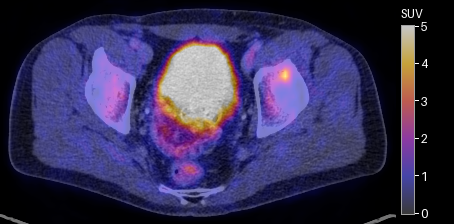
FDG PET/CT, axial view; PET fused with CT.
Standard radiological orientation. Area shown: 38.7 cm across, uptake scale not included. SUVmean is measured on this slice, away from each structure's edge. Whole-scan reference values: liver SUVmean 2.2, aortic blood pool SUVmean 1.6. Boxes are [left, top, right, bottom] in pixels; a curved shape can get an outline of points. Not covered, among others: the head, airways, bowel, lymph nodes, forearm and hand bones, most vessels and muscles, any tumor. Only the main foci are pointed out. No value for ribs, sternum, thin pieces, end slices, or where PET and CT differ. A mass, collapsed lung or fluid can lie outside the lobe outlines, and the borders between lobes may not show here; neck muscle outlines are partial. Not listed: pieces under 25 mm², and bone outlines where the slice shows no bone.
Pelvis.
[{"structure": "urinary bladder", "location": "[169, 43, 228, 100]", "uptake": "peak above SUV 5, the top of the scale"}, {"structure": "left external iliac or femoral artery", "location": "[251, 40, 262, 50]"}, {"structure": "right external iliac artery", "location": "[130, 37, 138, 47]"}, {"structure": "left external iliac or femoral vein", "location": "[242, 49, 253, 73]"}, {"structure": "right external iliac vein", "location": "[137, 43, 152, 62]", "uptake": "SUVmean 1.0, below the liver"}, {"structure": "left gluteus maximus", "location": "[226, 120, 361, 198]", "uptake": "SUVmean 0.6"}, {"structure": "right gluteus maximus", "location": "outline 39,114 62,128 85,131 118,148 152,180 162,198 146,198 85,170 46,161 36,144", "uptake": "SUVmean 0.8"}, {"structure": "left gluteus medius", "location": "[311, 60, 355, 130]", "uptake": "SUVmean 0.8"}, {"structure": "right gluteus medius", "location": "[33, 53, 76, 128]", "uptake": "SUVmean 0.7"}, {"structure": "left gluteus minimus", "location": "outline 322,57 329,60 329,67 321,104 313,118 293,127 310,99 317,62", "uptake": "SUVmean 0.8"}, {"structure": "right gluteus minimus", "location": "outline 69,53 75,54 82,93 98,119 83,115 71,101 63,76", "uptake": "SUVmean 0.8"}, {"structure": "left iliopsoas", "location": "[256, 33, 315, 64]", "uptake": "SUVmean 0.8"}, {"structure": "right iliopsoas", "location": "[82, 28, 138, 72]", "uptake": "SUVmean 0.8"}, {"structure": "left ilium and acetabulum", "location": "[254, 59, 307, 136]", "uptake": "SUVmean 1.5"}, {"structure": "right ilium and acetabulum", "location": "[85, 48, 135, 133]", "uptake": "SUVmean 1.5"}, {"structure": "sacrum", "location": "outline 160,185 167,186 171,190 198,190 199,188 212,190 219,186 222,186 222,189 205,196 185,196 185,202 182,202 179,196 160,190"}]
On PET there is increased uptake at [160, 45, 234, 127], in or next to the urinary bladder (peak above SUV 5, the top of the scale).